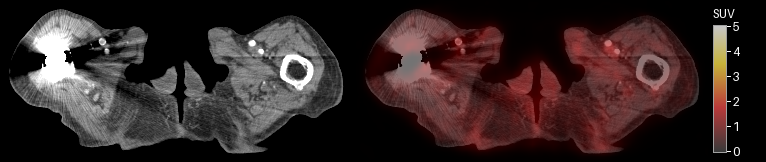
[18F]FDG PET/CT, axial view; left: CT; right: fused PET/CT.
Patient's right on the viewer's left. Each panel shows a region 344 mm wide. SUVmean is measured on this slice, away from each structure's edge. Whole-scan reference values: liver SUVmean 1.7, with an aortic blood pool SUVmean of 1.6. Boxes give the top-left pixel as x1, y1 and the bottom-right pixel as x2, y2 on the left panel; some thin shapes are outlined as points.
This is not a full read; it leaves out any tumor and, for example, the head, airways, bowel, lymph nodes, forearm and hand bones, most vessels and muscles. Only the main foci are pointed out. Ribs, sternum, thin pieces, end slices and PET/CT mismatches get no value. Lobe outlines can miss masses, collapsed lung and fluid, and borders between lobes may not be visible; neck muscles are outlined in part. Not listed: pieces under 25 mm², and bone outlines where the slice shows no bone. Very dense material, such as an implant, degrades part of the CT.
Upper thighs.
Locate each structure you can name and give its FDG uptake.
The left gluteus maximus is at x1=259 y1=91 x2=301 y2=125, SUVmean 0.6. Right gluteus maximus x1=59 y1=91 x2=100 y2=130: SUVmean 0.5. Left femur x1=280 y1=54 x2=313 y2=89: SUVmean 0.4. Right femur x1=41 y1=44 x2=75 y2=83: SUVmean 0.3.